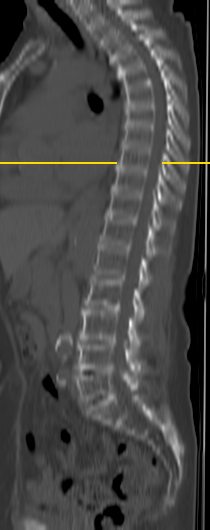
The yellow line on this side view shows where the following axial slice lies.
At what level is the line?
The slice is at T9.
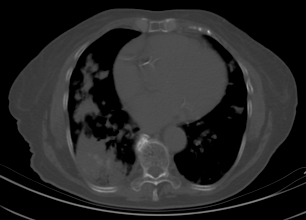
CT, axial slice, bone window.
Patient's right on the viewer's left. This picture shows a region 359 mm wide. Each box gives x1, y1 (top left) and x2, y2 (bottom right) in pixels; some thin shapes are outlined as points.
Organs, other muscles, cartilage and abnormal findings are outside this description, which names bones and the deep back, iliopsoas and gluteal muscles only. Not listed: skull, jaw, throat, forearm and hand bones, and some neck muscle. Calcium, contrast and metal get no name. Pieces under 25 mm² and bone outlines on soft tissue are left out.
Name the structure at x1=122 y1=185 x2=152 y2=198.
Right deep back muscles.
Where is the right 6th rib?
At x1=66 y1=68 x2=71 y2=81.
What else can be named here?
Right 8th rib: x1=66 y1=129 x2=73 y2=158
Right 7th rib: x1=63 y1=93 x2=67 y2=109
Right 5th rib: x1=75 y1=43 x2=86 y2=59
Left 8th rib: x1=235 y1=137 x2=245 y2=165
Left 6th rib: x1=247 y1=81 x2=252 y2=94
Left 7th rib: x1=247 y1=102 x2=251 y2=116
Sternum: x1=148 y1=20 x2=172 y2=31
Left 5th rib: x1=239 y1=63 x2=247 y2=75
Part of T8: x1=153 y1=190 x2=157 y2=200
Left deep back muscles: x1=159 y1=185 x2=188 y2=197
T9 vertebra: x1=131 y1=140 x2=179 y2=191
Right 9th rib: x1=90 y1=184 x2=117 y2=192
Left 9th rib: x1=190 y1=185 x2=213 y2=190